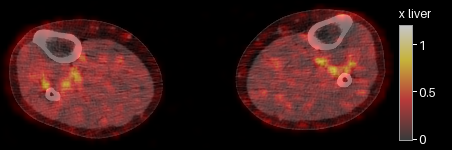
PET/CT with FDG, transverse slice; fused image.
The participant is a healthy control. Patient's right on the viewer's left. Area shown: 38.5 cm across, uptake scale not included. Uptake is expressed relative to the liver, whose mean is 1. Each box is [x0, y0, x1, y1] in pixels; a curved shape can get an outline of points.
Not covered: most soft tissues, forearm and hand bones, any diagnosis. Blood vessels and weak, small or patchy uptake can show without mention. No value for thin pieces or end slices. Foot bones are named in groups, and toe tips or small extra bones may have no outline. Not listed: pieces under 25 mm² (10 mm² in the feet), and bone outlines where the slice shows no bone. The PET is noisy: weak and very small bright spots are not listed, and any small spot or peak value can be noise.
The slice passes through the lower legs.
Outlined structures:
- Left fibula: [337, 73, 351, 87]
- Right fibula: [45, 87, 60, 100]
- Left tibia: [308, 14, 352, 49]; mean uptake 0.1 times the liver's
- Right tibia: [33, 29, 81, 63]; mean uptake 0.1 times the liver's